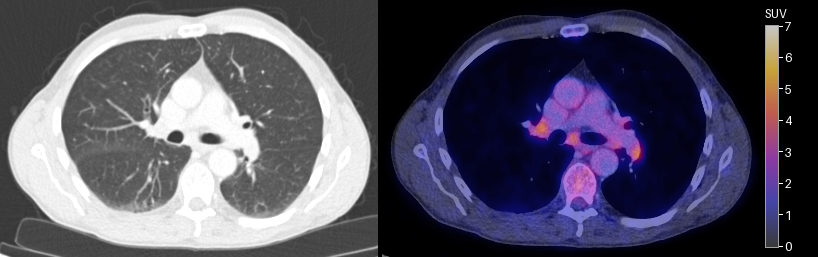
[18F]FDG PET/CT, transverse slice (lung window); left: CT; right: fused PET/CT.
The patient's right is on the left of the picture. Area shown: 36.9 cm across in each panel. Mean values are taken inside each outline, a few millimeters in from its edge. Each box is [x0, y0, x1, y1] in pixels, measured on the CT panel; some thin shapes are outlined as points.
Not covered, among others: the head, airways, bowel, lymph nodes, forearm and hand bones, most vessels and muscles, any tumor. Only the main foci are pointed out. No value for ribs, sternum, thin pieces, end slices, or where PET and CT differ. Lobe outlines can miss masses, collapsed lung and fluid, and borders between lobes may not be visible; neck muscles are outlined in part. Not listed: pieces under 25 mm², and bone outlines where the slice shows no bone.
Chest.
The left lower lobe is at [219, 147, 318, 217], SUVmean 0.6. Right lower lobe [75, 141, 191, 212]: SUVmean 0.6. Left upper lobe, [198, 32, 323, 149], SUVmean 0.4. Right upper lobe, [61, 38, 200, 162], SUVmean 0.4. Aorta, [172, 78, 201, 106] and [209, 149, 235, 175], SUVmean 2.0. Pulmonary artery, outline 213,90 223,96 223,109 229,119 254,136 257,143 255,154 230,143 205,123 181,125, SUVmean 2.1. The left deep back muscles are at [202, 218, 235, 237], SUVmean 0.9. Right deep back muscles [153, 217, 192, 236]: SUVmean 1.0. Left scapula at outline 346,148 350,151 349,158 337,172 335,182 321,199 305,211 306,207 321,196 335,179 338,158. The right scapula is at outline 37,144 40,144 44,149 52,175 60,187 74,197 82,214 72,200 56,186 46,163 32,152 32,148. The sternum is at [178, 24, 205, 36]. Vertebrae (parts of two levels) [176, 163, 214, 222] and [195, 224, 200, 236]: SUVmean 2.9. Right ribs at [76, 41, 114, 72] and [53, 109, 60, 134] and [58, 150, 68, 168] and [73, 176, 89, 202]. The left ribs are at [260, 30, 291, 52] and [318, 90, 328, 117] and [321, 136, 329, 155] and [309, 167, 320, 191] and [241, 212, 291, 226].
A focus of increased uptake lies in the chest, right of the midline, next to the right upper lobe, at [153, 122, 164, 133]; peak SUV 4.6 in this picture.